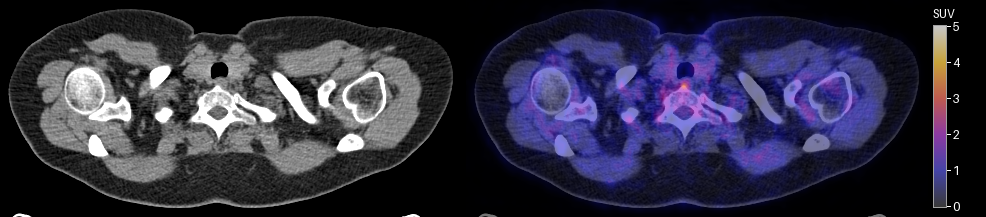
PET/CT with FDG, transverse slice; CT on the left, PET fused with CT on the right.
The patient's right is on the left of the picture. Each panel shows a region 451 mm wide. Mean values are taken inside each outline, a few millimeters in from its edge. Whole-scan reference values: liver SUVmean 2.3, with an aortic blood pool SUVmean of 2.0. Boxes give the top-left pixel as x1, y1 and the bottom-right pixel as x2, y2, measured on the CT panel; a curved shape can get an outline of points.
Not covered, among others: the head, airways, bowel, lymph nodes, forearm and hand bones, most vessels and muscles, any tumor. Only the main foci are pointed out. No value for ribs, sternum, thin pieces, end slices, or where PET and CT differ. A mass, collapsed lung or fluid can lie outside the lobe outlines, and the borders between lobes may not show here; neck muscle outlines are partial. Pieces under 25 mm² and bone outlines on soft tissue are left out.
Lower neck and top of the chest.
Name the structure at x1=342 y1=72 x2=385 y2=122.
Left humerus, SUVmean 0.9.
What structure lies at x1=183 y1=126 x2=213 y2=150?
Right deep back muscles, SUVmean 0.8.
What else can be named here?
Left rib: x1=237 y1=96 x2=275 y2=120
Vertebra: outline 216,86 232,95 233,103 240,111 252,115 255,122 233,120 219,136 209,123 191,122 190,118 199,111 200,98; SUVmean 1.5
Right thyroid lobe: x1=197 y1=58 x2=215 y2=80
Left deep back muscles: x1=225 y1=124 x2=253 y2=150; SUVmean 0.7
Right scapula: x1=86 y1=97 x2=130 y2=121 and x1=87 y1=135 x2=106 y2=156; SUVmean 1.1
Right humerus: x1=65 y1=67 x2=105 y2=115; SUVmean 0.6
Left scapula: x1=318 y1=81 x2=339 y2=116 and x1=338 y1=133 x2=362 y2=151; SUVmean 0.6
Right rib: x1=156 y1=109 x2=172 y2=120
Left clavicle: outline 274,72 284,77 306,109 318,117 317,122 308,122 299,115 285,95 284,88 275,81
Left thyroid lobe: x1=220 y1=57 x2=242 y2=80; SUVmean 1.5, below the liver
Right clavicle: x1=150 y1=65 x2=170 y2=88